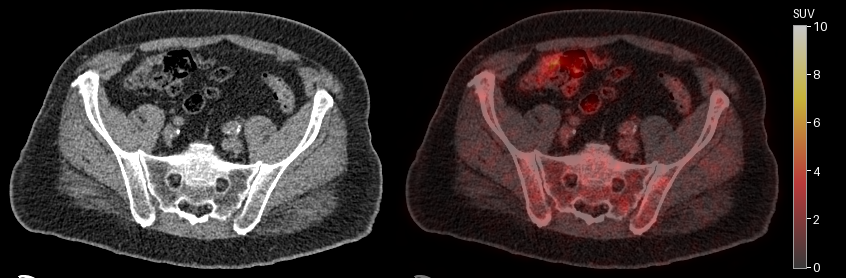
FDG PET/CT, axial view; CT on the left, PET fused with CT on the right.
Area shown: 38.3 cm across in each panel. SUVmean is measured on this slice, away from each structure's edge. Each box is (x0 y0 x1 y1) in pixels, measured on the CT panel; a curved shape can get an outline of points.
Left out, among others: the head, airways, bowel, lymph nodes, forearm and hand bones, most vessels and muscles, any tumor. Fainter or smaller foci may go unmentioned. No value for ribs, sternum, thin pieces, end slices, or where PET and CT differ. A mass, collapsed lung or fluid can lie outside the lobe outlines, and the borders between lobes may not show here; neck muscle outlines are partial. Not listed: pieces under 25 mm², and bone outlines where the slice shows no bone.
Pelvis.
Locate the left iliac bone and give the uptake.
Outline 318,88 323,88 333,103 323,113 316,137 280,173 259,221 245,234 238,234 234,224 243,212 247,193 260,170 258,165 260,162 274,164 300,143 314,118 314,96; mean SUV 1.8.
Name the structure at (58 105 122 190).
Right gluteus medius, mean SUV 0.8.
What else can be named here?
Right iliac vein: (163 125 174 141)
Right iliac bone: outline 89,70 97,71 99,75 97,106 109,134 124,150 140,150 139,163 154,212 154,220 148,226 141,226 133,217 117,156 93,126 80,87 73,84 78,76; mean SUV 1.8
Right iliopsoas muscle: (98 91 162 149); mean SUV 0.6
Left gluteus minimus: (298 128 323 160)
Left gluteus medius: outline 332,116 337,116 345,128 342,167 336,174 300,194 282,203 270,204 270,196 280,182 323,144; mean SUV 0.9
Left paraspinal muscles: (201 221 226 238); mean SUV 0.9
Left iliopsoas muscle: (244 99 313 161); mean SUV 0.6
Left iliac vein: (224 138 243 152)
Right paraspinal muscles: (160 213 188 234); mean SUV 0.8
Right gluteus minimus: (77 95 99 138)
Sacrum: (140 144 257 224); mean SUV 1.8
Right iliac artery: (172 116 183 126)
Left gluteus maximus: (264 190 336 231); mean SUV 0.6
Right gluteus maximus: (58 168 125 221); mean SUV 0.5
Left iliac artery: (224 121 242 134)
There is increased uptake outside the named organs at (153 59 164 69) (SUV up to 4.7 here).